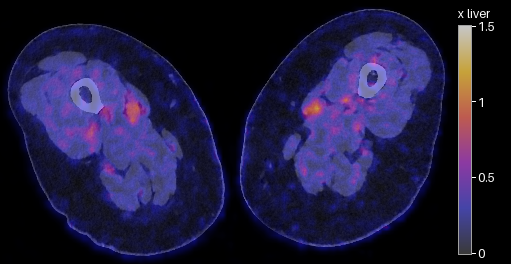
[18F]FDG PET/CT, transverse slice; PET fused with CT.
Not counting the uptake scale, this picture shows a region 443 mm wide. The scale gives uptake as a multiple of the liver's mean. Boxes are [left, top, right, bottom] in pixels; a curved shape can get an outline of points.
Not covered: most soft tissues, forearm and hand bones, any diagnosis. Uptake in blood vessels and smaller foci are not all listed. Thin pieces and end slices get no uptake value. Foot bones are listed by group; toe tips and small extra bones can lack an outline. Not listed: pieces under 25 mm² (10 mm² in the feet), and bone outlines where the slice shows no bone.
Thigh level.
Left femur [359, 61, 387, 97]: mean uptake 0.2 times the liver's. Right femur [70, 76, 101, 112]: mean uptake 0.2 times the liver's.